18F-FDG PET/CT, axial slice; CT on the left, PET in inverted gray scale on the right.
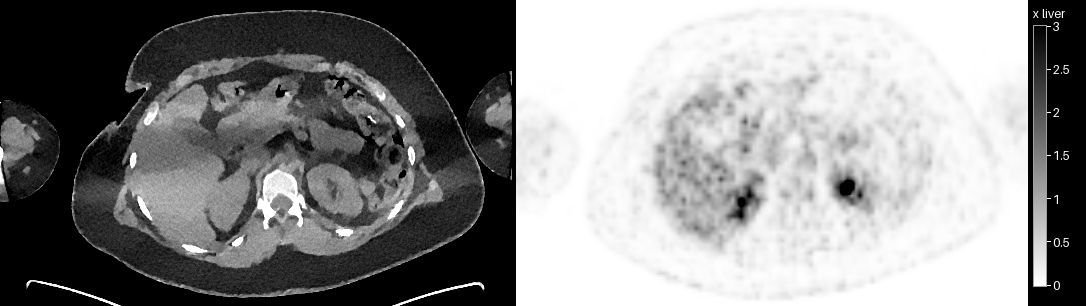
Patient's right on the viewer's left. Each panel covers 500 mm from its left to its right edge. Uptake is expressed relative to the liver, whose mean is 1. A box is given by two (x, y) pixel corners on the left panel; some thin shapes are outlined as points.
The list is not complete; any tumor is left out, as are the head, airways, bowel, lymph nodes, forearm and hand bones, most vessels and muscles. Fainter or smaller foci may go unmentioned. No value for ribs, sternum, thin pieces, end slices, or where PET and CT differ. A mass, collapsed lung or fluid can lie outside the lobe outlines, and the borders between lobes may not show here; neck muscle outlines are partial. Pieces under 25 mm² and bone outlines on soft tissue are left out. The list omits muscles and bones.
Abdominal level.
Outlined structures:
Gallbladder: (178, 119)-(215, 150); mean uptake 0.3 times the liver's
Left kidney: (307, 163)-(364, 214); mean uptake 1.1 times the liver's
Right kidney: (206, 172)-(249, 230); mean uptake 1.8 times the liver's
Liver: (141, 85)-(220, 243) and (219, 82)-(232, 88); mean uptake on this slice 0.9 times the whole liver's mean
Pancreas: outline (282, 112) (292, 112) (298, 119) (297, 124) (282, 122) (280, 130) (260, 148) (245, 150) (245, 137); mean uptake 0.7 times the liver's
Stomach: (229, 77)-(295, 130); mean uptake 0.5 times the liver's
Aorta: (281, 151)-(300, 168); mean uptake 0.9 times the liver's
Inferior vena cava: (241, 152)-(266, 170); mean uptake 0.7 times the liver's
Portal and splenic vein: (293, 131)-(304, 138)
On PET there is increased uptake at (320, 177)-(338, 197) and (341, 190)-(346, 198), in or next to the left kidney (highest among them: peak above 3 times the liver's mean, the top of the scale). Increased uptake in or close to the right kidney lies at (214, 186)-(237, 219); peak above 3 times the liver's mean, the top of the scale.